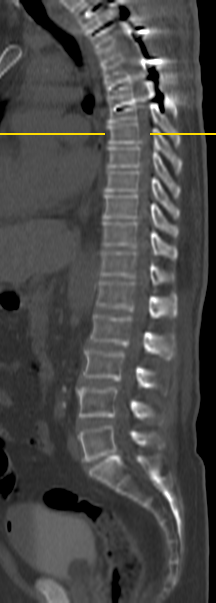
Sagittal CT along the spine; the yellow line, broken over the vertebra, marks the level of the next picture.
The slice is at T7.
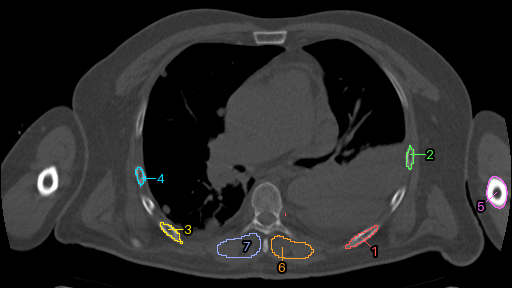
Axial CT, bone window.
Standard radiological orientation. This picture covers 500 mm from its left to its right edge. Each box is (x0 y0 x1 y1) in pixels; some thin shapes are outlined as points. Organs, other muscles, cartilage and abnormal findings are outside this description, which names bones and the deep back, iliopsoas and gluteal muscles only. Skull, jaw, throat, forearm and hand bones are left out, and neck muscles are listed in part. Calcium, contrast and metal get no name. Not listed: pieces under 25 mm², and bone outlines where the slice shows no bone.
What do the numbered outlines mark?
1: left rib
2: left rib
3: right rib
4: right rib
5: left humerus
6: left paraspinal muscles
7: right paraspinal muscles
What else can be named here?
Part of T6: (262 238 268 251)
T7: (241 183 297 239)
Sternum: (253 30 287 43)
Right humerus: (37 165 58 196)
Right scapula: (133 240 139 245)
Right ribs: (137 102 145 137) and (143 196 154 214)
Left ribs: (385 68 407 108) and (391 189 404 212)